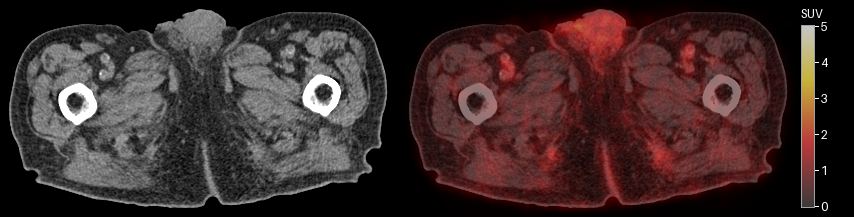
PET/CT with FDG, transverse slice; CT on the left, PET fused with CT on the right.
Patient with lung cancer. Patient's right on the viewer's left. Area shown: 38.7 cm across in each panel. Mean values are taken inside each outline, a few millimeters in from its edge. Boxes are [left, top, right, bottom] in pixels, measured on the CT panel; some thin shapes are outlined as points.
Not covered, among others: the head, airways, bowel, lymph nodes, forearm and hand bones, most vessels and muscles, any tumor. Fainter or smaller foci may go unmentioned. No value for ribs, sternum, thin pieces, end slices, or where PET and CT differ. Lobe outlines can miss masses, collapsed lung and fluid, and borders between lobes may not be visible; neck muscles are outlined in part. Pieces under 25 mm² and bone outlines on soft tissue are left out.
Level of the upper thighs, below the pelvic bones.
| Structure | Location | Uptake |
|---|---|---|
| left gluteus maximus | [276, 130, 344, 175] | SUVmean 0.8 |
| right gluteus maximus | [66, 144, 147, 186] | SUVmean 0.8 |
| left femur | [302, 74, 340, 115] | SUVmean 0.5 |
| right femur | [59, 83, 96, 124] | SUVmean 0.4 |